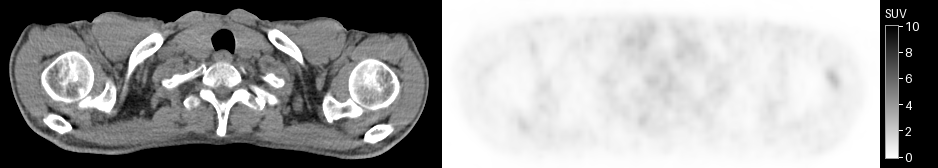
18F-FDG PET/CT, axial view; CT on the left, PET in inverted gray scale on the right.
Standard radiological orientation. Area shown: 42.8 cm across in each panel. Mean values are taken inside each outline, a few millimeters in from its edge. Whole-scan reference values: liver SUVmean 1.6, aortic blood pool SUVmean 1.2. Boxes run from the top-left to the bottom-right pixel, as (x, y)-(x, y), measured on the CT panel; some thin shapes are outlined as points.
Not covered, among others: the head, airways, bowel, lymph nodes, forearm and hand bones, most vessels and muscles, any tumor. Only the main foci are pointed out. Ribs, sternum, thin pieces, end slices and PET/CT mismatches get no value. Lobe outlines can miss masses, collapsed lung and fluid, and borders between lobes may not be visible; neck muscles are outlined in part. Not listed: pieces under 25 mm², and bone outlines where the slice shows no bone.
Lower neck and top of the chest.
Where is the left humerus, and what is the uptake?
At (349, 59)-(399, 109); SUVmean about 0.5.
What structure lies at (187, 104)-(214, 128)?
Right deep back muscles, SUVmean about 1.4.
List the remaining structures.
Right humerus: (41, 52)-(93, 102); SUVmean about 0.3
Left clavicle: (268, 29)-(302, 62); SUVmean about 0.8
Left thyroid lobe: (230, 28)-(245, 56)
Left scapula: (323, 95)-(365, 122) and (364, 124)-(392, 143); SUVmean about 0.7
Right scapula: (75, 83)-(115, 114) and (44, 114)-(70, 133); SUVmean about 0.7
Right rib: (163, 67)-(204, 88)
Right thyroid lobe: (197, 28)-(214, 54)
Vertebrae (parts of two levels): (203, 64)-(240, 86) and outline (201, 90) (212, 93) (220, 102) (228, 101) (232, 95) (240, 98) (229, 107) (225, 132) (222, 135) (216, 132) (220, 126) (218, 112) (211, 101) (203, 98) and (233, 90)-(263, 109) and (184, 96)-(197, 108); SUVmean about 1.5
Right clavicle: (128, 32)-(163, 73); SUVmean about 0.8
Left ribs: (267, 75)-(283, 88) and (253, 87)-(275, 103)
Left deep back muscles: (229, 105)-(255, 131); SUVmean about 0.9